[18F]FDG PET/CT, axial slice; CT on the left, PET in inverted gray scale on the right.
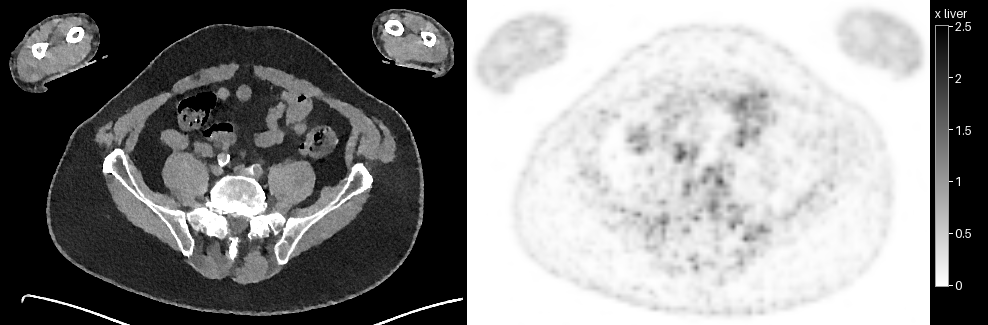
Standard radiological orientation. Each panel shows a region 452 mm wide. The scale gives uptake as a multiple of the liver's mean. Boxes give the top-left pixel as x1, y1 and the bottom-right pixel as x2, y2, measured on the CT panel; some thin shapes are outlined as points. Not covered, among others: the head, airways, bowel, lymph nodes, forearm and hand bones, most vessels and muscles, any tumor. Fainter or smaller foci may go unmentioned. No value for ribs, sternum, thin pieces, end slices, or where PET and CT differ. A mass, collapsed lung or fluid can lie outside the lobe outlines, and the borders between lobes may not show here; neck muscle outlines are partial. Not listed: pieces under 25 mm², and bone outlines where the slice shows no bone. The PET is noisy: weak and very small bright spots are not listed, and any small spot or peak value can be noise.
The slice passes through the pelvis.
| Structure | Location | Uptake |
|---|---|---|
| left iliac artery | x1=251 y1=164 x2=264 y2=175 | - |
| right iliac artery | x1=217 y1=153 x2=229 y2=165 | - |
| left iliac vein | x1=234 y1=166 x2=256 y2=177 | - |
| right common iliac vein | x1=210 y1=164 x2=223 y2=175 | - |
| left deep back muscles | x1=239 y1=244 x2=273 y2=280 | mean uptake 0.3 times the liver's |
| right deep back muscles | x1=194 y1=240 x2=227 y2=275 | mean uptake 0.3 times the liver's |
| left gluteus medius | outline 361,193 366,196 366,202 347,225 318,245 296,252 297,244 311,227 | mean uptake 0.2 times the liver's |
| right gluteus medius | outline 108,178 118,181 140,204 158,216 172,235 173,245 134,223 116,205 107,188 | mean uptake 0.2 times the liver's |
| left psoas | x1=268 y1=163 x2=312 y2=206 | mean uptake 0.2 times the liver's |
| left iliacus | outline 342,178 346,180 340,192 326,205 309,214 296,214 297,210 309,206 327,187 | - |
| right iliopsoas | x1=131 y1=153 x2=207 y2=206 | mean uptake 0.2 times the liver's |
| left ilium | outline 355,163 362,163 370,172 373,177 370,187 312,223 294,244 287,262 278,263 275,244 283,236 286,223 291,218 310,217 327,208 343,191 | mean uptake 0.5 times the liver's |
| right ilium | outline 116,148 124,152 135,184 152,203 184,214 188,234 193,240 190,256 182,253 179,243 158,214 137,199 113,174 103,171 103,160 | mean uptake 0.4 times the liver's |
| sacrum | x1=186 y1=206 x2=230 y2=230 and x1=237 y1=209 x2=285 y2=233 | mean uptake 0.7 times the liver's |
| vertebra | x1=209 y1=177 x2=267 y2=210 and x1=209 y1=228 x2=225 y2=237 and x1=248 y1=228 x2=260 y2=239 and x1=229 y1=240 x2=236 y2=256 | mean uptake 0.7 times the liver's |